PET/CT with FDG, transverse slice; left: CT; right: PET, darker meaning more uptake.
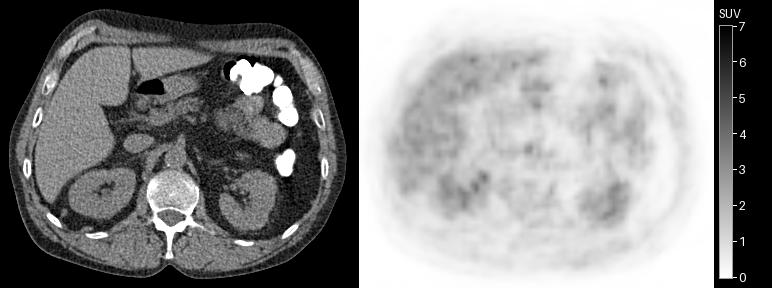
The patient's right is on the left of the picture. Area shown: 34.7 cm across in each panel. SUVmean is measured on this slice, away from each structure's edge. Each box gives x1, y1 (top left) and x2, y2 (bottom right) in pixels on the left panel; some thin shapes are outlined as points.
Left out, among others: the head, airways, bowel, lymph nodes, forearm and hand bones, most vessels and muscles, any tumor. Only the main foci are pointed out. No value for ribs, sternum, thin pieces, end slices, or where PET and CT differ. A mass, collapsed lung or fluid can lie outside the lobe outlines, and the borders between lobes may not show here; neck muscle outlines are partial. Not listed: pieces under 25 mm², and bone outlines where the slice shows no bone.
The slice passes through the abdomen.
Outlined structures:
- Left adrenal gland: x1=210 y1=159 x2=220 y2=164
- Left kidney: x1=219 y1=170 x2=277 y2=229; SUVmean 2.2
- Right kidney: x1=68 y1=168 x2=135 y2=218; SUVmean 2.4
- Liver: outline 101,47 126,47 132,51 133,48 183,48 209,56 209,59 197,66 141,79 132,58 123,103 100,105 114,136 114,146 98,163 68,178 57,196 47,201 39,189 35,173 36,142 42,120 59,82 71,65 87,51; SUVmean 2.2
- Pancreas: x1=161 y1=96 x2=200 y2=115 and x1=238 y1=154 x2=246 y2=158; SUVmean 1.9
- Stomach: x1=153 y1=74 x2=197 y2=99; SUVmean 2.2
- Aorta: x1=164 y1=147 x2=186 y2=166; SUVmean 1.8
- Inferior vena cava: x1=124 y1=133 x2=154 y2=152; SUVmean 1.5
- Portal and splenic vein: x1=148 y1=110 x2=175 y2=124 and x1=185 y1=116 x2=194 y2=123
- Left deep back muscles: x1=175 y1=233 x2=247 y2=266; SUVmean 0.9
- Right deep back muscles: x1=84 y1=231 x2=163 y2=264; SUVmean 0.8
- Left psoas: x1=198 y1=207 x2=203 y2=215
- Right psoas: x1=136 y1=191 x2=146 y2=213
- Vertebra: x1=147 y1=182 x2=198 y2=215 and outline 155,217 168,227 186,221 187,217 198,225 187,224 183,229 176,230 172,234 171,258 165,256 167,234 156,227 153,221; SUVmean 1.5
- Right ribs: x1=44 y1=77 x2=54 y2=92 and x1=33 y1=108 x2=41 y2=126 and x1=24 y1=159 x2=29 y2=176 and x1=47 y1=213 x2=60 y2=226 and x1=85 y1=233 x2=106 y2=238
- Left ribs: x1=315 y1=111 x2=324 y2=127 and x1=322 y1=157 x2=328 y2=176 and x1=282 y1=224 x2=298 y2=236 and x1=236 y1=241 x2=252 y2=244